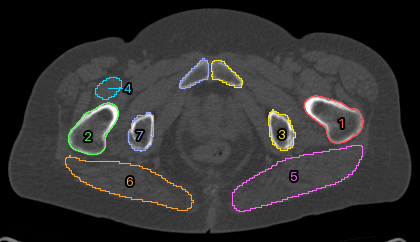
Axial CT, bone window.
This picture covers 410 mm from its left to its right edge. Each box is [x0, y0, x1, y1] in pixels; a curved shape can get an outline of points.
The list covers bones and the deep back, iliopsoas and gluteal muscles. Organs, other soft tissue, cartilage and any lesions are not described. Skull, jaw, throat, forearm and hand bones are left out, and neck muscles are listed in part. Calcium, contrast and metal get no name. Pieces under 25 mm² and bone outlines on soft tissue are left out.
Pelvic level.
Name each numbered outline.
1: left femur
2: right femur
3: left hip bone
4: right iliopsoas
5: left gluteus maximus
6: right gluteus maximus
7: right hip bone
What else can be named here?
Left iliopsoas: [300, 69, 328, 91]